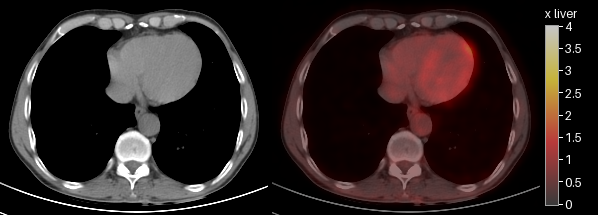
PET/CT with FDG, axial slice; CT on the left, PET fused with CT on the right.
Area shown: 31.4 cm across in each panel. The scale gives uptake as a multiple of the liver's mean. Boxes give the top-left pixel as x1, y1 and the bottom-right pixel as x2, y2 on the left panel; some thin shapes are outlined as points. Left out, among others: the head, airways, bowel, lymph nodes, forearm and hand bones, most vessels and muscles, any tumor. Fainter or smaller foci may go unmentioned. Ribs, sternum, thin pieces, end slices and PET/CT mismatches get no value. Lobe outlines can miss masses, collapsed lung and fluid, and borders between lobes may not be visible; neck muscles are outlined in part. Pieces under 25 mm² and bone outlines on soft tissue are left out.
The slice passes through the chest.
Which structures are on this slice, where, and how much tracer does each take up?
Left lower lobe, x1=152 y1=76 x2=239 y2=183, mean uptake 0.2 times the liver's. The right lower lobe is at x1=30 y1=28 x2=136 y2=180, mean uptake 0.1 times the liver's. The right middle lobe is at x1=86 y1=28 x2=119 y2=52. The left upper lobe is at x1=181 y1=22 x2=234 y2=84, mean uptake 0.2 times the liver's. Myocardium at outline 182,34 191,37 201,49 204,59 201,77 195,89 184,99 173,103 158,103 145,94 141,80 161,49 176,35. Right atrium x1=109 y1=58 x2=138 y2=96: mean uptake 0.7 times the liver's. Left ventricle x1=150 y1=41 x2=197 y2=96: mean uptake 0.9 times the liver's. Right ventricle x1=114 y1=34 x2=175 y2=81: mean uptake 0.7 times the liver's. Aorta, x1=138 y1=113 x2=160 y2=135, mean uptake 0.7 times the liver's. The inferior vena cava is at x1=106 y1=85 x2=132 y2=102. The left deep back muscles are at x1=136 y1=179 x2=179 y2=197, mean uptake 0.3 times the liver's. Right deep back muscles x1=89 y1=178 x2=128 y2=196: mean uptake 0.3 times the liver's. Vertebrae (parts of two levels) at outline 130,132 136,132 145,138 147,140 147,146 141,139 135,136 125,138 119,148 119,154 123,157 131,158 122,161 117,154 115,146 120,136 and x1=132 y1=156 x2=146 y2=160 and x1=118 y1=163 x2=128 y2=171 and x1=136 y1=164 x2=147 y2=171 and x1=117 y1=171 x2=147 y2=187. Right ribs at x1=28 y1=64 x2=36 y2=82 and x1=25 y1=98 x2=29 y2=118 and x1=29 y1=129 x2=34 y2=149 and x1=36 y1=158 x2=48 y2=175 and x1=108 y1=159 x2=113 y2=168 and x1=64 y1=182 x2=82 y2=188. Left ribs: x1=234 y1=64 x2=243 y2=83 and x1=241 y1=99 x2=246 y2=118 and x1=236 y1=131 x2=242 y2=149 and x1=213 y1=162 x2=231 y2=183 and x1=185 y1=185 x2=203 y2=190.